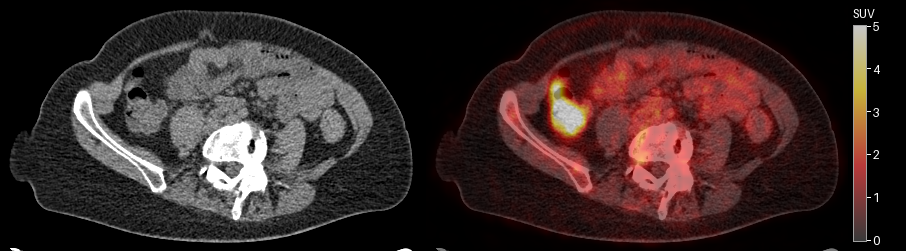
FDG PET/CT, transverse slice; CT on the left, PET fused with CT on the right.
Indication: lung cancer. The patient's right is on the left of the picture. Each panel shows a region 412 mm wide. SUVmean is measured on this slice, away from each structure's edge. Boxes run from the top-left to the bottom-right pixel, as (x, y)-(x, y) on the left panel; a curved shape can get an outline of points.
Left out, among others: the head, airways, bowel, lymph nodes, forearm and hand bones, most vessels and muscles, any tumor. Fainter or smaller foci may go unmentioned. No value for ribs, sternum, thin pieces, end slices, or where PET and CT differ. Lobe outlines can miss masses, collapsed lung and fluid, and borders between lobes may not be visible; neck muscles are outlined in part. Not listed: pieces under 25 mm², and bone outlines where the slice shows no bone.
Lower abdomen, at the iliac crests.
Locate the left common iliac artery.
At (237, 107)-(247, 116).
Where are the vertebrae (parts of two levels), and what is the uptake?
At (202, 124)-(266, 189) and (254, 136)-(264, 161) and outline (247, 176) (258, 179) (259, 189) (250, 190) (247, 193) (239, 204) (238, 218) (234, 218) (231, 210) (236, 199) (244, 193) (239, 188); SUVmean 1.6.
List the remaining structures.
Right iliac vein: (204, 117)-(219, 132)
Right deep back muscles: (168, 177)-(229, 213); SUVmean 0.8
Right iliacus: outline (113, 134) (126, 140) (128, 144) (146, 148) (155, 154) (156, 158) (148, 159) (137, 155) (132, 150) (122, 146)
Left deep back muscles: (245, 182)-(310, 221); SUVmean 0.6
Left psoas: (276, 120)-(303, 167); SUVmean 0.8
Left iliac vein: (225, 114)-(236, 123)
Right iliac artery: (208, 97)-(239, 116)
Right psoas: (168, 107)-(204, 149); SUVmean 0.8
Right gluteus medius: outline (74, 124) (132, 164) (143, 176) (144, 183) (137, 183) (88, 152) (77, 141); SUVmean 0.7
Right ilium: outline (80, 90) (89, 91) (93, 116) (117, 144) (161, 168) (166, 184) (164, 190) (154, 192) (143, 173) (80, 123) (74, 113) (74, 100); SUVmean 1.4
Further areas of uptake in the abdomen or pelvis: (127, 84)-(157, 133); peak above SUV 5, the top of the scale.